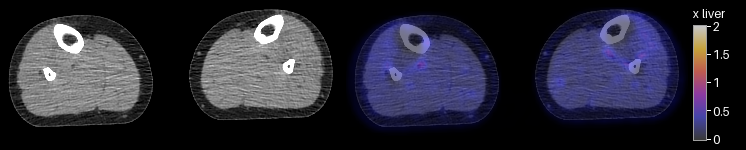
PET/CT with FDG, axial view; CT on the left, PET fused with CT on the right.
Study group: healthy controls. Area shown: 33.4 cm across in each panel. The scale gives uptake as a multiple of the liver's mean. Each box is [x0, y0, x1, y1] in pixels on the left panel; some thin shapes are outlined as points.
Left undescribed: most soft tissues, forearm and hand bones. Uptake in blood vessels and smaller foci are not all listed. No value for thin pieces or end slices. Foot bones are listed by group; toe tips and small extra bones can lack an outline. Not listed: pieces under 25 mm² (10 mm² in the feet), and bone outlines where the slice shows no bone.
Lower legs.
The left fibula is at [283, 59, 294, 73]. Right fibula at [44, 67, 55, 80]. Left tibia, [254, 15, 283, 44], about 0.1 x liver. The right tibia is at [53, 24, 83, 53], about 0.1 x liver.